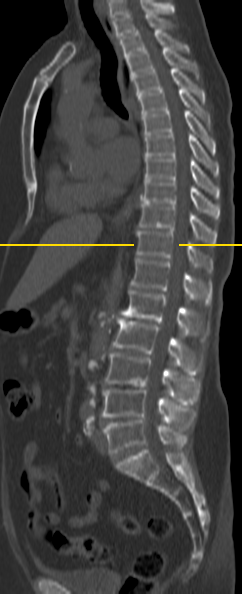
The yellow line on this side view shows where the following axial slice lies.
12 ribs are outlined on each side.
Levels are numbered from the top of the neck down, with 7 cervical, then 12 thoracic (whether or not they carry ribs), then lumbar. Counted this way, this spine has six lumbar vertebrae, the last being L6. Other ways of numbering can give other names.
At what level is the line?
The line runs through the body of T12.
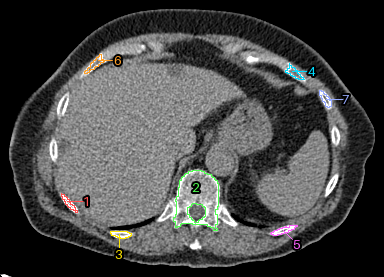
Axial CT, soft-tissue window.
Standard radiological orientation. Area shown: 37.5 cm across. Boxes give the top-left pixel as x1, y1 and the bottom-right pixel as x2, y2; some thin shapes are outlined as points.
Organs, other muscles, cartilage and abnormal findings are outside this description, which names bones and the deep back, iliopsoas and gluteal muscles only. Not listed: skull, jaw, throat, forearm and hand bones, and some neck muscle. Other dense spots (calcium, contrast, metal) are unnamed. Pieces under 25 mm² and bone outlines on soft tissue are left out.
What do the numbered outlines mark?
1: right rib 10
2: T12
3: right rib 11
4: left rib 7
5: left rib 11
6: right rib 7
7: left rib 8
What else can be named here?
Part of T11: x1=192 y1=240 x2=200 y2=247
Left rib 9: x1=332 y1=127 x2=338 y2=142
Left rib 10: x1=325 y1=174 x2=337 y2=195
Left rib 12: x1=219 y1=206 x2=237 y2=226
Right rib 8: x1=58 y1=93 x2=67 y2=113
Right rib 9: x1=50 y1=139 x2=57 y2=159
Right rib 12: x1=158 y1=202 x2=174 y2=221
Left paraspinal muscles: x1=202 y1=228 x2=266 y2=253
Right paraspinal muscles: x1=133 y1=224 x2=191 y2=250